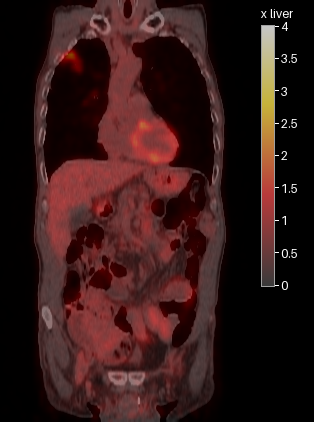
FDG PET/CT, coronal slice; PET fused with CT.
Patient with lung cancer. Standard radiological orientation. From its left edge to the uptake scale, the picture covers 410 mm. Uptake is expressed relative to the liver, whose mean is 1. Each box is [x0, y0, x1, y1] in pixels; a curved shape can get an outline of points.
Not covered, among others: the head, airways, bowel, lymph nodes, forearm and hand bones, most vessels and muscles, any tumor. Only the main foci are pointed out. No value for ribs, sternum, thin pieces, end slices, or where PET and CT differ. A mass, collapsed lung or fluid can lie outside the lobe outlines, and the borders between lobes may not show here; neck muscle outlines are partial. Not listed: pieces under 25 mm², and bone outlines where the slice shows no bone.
The plane lies in the front part of the trunk.
Structures:
- Gallbladder: [69, 213, 90, 230]; mean uptake 0.3 times the liver's
- Liver: [47, 159, 146, 258]; here 0.9 times the whole liver's mean
- Left lower lobe: [170, 141, 213, 180]; mean uptake 0.2 times the liver's
- Right lower lobe: [45, 131, 106, 177]; mean uptake 0.2 times the liver's
- Right middle lobe: [47, 109, 104, 140]; mean uptake 0.2 times the liver's
- Left upper lobe: [134, 38, 211, 152]; mean uptake 0.2 times the liver's
- Right upper lobe: [48, 41, 109, 115]; mean uptake 0.2 times the liver's
- Pancreas: outline 132,184 142,184 142,187 145,188 147,191 147,205 144,208 145,194 137,193 133,199 129,200 128,208 131,209 131,212 127,212 123,216 120,230 113,230 111,222 118,212 118,197 121,196 122,191 125,191 126,188 131,188 and [121, 234, 123, 240]; mean uptake 0.6 times the liver's
- Spleen: [200, 213, 210, 224]
- Stomach: [144, 166, 189, 196]; mean uptake 1.0 times the liver's
- Left thyroid lobe: [126, 13, 141, 33]
- Right thyroid lobe: [113, 13, 126, 33]
- Myocardium: outline 148,119 158,119 159,122 164,122 176,134 179,141 179,149 172,162 163,162 162,165 159,165 158,162 143,162 142,158 138,158 132,152 129,134 135,133 139,122 147,122; mean uptake 1.4 times the liver's
- Right atrium: [97, 109, 121, 158]; mean uptake 0.7 times the liver's
- Left ventricle: [139, 128, 174, 158] and [132, 128, 136, 133]; mean uptake 1.0 times the liver's
- Right ventricle: [120, 134, 137, 158]
- Aorta: [108, 59, 141, 127]; mean uptake 0.7 times the liver's
- Right external iliac or femoral artery: [75, 353, 82, 383]
- Right external iliac or femoral vein: [83, 363, 88, 374]
- Portal and splenic vein: [124, 213, 133, 221] and [135, 206, 143, 212]
- Main pulmonary artery: [129, 94, 150, 121]; mean uptake 0.7 times the liver's
- Right iliopsoas: [51, 331, 69, 368]; mean uptake 0.3 times the liver's
- Left pubic bone near the pubic tubercle: [129, 372, 144, 383]; mean uptake 0.4 times the liver's
- Right pubic bone near the pubic tubercle: [108, 372, 126, 383]; mean uptake 0.5 times the liver's
- Right ilium: [42, 306, 51, 327]
- Left clavicle: [141, 13, 163, 33]; mean uptake 0.3 times the liver's
- Right clavicle: [91, 16, 109, 33]; mean uptake 0.4 times the liver's
- Right ribs: [68, 41, 76, 49] and [54, 56, 61, 62] and [45, 72, 52, 80] and [42, 88, 47, 96] and [40, 106, 46, 118] and [39, 128, 44, 143] and [41, 163, 47, 183]
- Left ribs: [181, 38, 187, 46] and [201, 72, 208, 80] and [208, 94, 213, 102] and [211, 113, 217, 121] and [214, 134, 219, 152] and [212, 166, 218, 183]
Focal uptake in the chest, right of the midline, next to the right upper lobe, at [64, 50, 75, 62]: peak uptake 2.2 times the liver's mean.